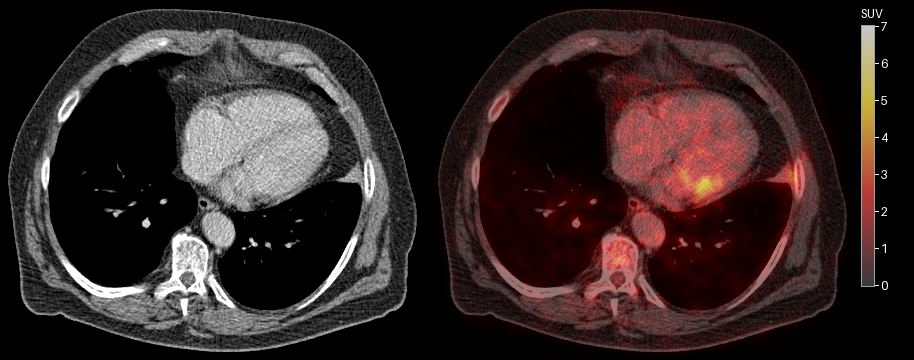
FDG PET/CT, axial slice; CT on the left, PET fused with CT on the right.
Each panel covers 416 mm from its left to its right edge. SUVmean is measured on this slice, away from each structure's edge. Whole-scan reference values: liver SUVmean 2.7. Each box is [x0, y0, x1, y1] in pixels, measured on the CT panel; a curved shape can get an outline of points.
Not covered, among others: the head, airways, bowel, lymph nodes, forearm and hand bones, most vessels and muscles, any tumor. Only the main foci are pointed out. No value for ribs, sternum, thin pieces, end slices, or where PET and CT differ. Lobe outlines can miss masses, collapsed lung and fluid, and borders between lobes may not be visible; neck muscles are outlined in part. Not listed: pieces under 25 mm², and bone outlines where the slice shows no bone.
Chest.
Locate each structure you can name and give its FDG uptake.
Structures:
- Left lower lobe: [218, 182, 360, 309]; SUVmean about 0.6, well below the liver
- Right lower lobe: [49, 133, 195, 286]; SUVmean about 0.6, well below the liver
- Right middle lobe: [56, 54, 183, 169]; SUVmean about 0.2, well below the liver
- Left upper lobe: [318, 88, 328, 98]
- Myocardium: outline 312,117 331,137 325,163 308,184 285,200 268,203 258,200 253,195 255,191 286,184 306,169 320,150 321,136 312,129 295,130 253,156 242,169 240,151 255,137 276,125; SUVmean about 1.8, below the liver
- Left atrium: [221, 171, 252, 198]; SUVmean about 1.8, below the liver
- Right atrium: [181, 108, 235, 183]; SUVmean about 1.6, below the liver
- Left ventricle: [241, 130, 320, 192]; SUVmean about 2.1, below the liver
- Right ventricle: [216, 90, 314, 150]; SUVmean about 1.5, below the liver
- Aorta: [203, 211, 235, 247]; SUVmean about 1.6, below the liver
- Left deep back muscles: [189, 299, 246, 330]; SUVmean about 0.7
- Right deep back muscles: [115, 294, 179, 320]; SUVmean about 0.9
- Vertebrae (parts of two levels): [155, 236, 208, 297] and [181, 299, 186, 313]; SUVmean about 2.3
- Right ribs: [58, 91, 77, 121] and [43, 159, 49, 189] and outline 66,264 96,287 145,289 117,297 96,295 73,277
- Left ribs: [364, 162, 372, 198] and outline 352,239 356,240 348,260 334,280 314,300 298,309 323,289 and [207, 276, 233, 307]